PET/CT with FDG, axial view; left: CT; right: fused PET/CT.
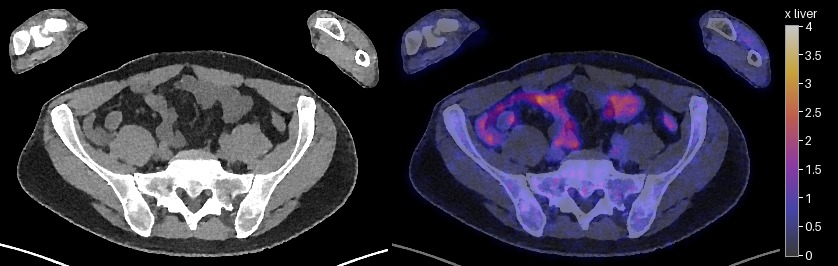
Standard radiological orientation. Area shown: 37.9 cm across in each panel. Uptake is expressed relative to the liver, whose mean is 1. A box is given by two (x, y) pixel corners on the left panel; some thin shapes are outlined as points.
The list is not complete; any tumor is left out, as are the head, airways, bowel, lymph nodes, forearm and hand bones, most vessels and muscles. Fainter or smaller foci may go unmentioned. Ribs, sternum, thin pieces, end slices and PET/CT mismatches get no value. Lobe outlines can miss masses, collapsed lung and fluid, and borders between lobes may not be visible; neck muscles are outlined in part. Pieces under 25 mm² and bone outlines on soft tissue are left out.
The slice passes through the pelvis.
Anatomy and uptake:
Left iliac artery: (219, 134)-(229, 146)
Right iliac artery: (159, 137)-(166, 146)
Left iliac vein: (218, 148)-(237, 161)
Right iliac vein: (156, 145)-(169, 158)
Left deep back muscles: (199, 216)-(230, 238); mean uptake 0.3 times the liver's
Right deep back muscles: (156, 214)-(186, 236); mean uptake 0.3 times the liver's
Left gluteus maximus: (264, 204)-(295, 227)
Right gluteus maximus: (93, 204)-(123, 226)
Left gluteus medius: outline (322, 124) (329, 125) (334, 139) (323, 172) (292, 200) (270, 209) (271, 197) (279, 185) (315, 146); mean uptake 0.3 times the liver's
Right gluteus medius: outline (48, 137) (57, 140) (79, 164) (107, 185) (117, 196) (120, 209) (108, 206) (70, 183) (54, 166) (47, 149); mean uptake 0.3 times the liver's
Left iliopsoas: (228, 119)-(298, 170); mean uptake 0.3 times the liver's
Right iliopsoas: (81, 127)-(154, 172); mean uptake 0.3 times the liver's
Left ilium: outline (300, 95) (311, 96) (314, 101) (310, 145) (274, 185) (256, 229) (247, 237) (237, 237) (235, 218) (240, 204) (251, 191) (255, 175) (278, 170) (294, 152) (300, 131) (297, 109); mean uptake 0.7 times the liver's
Right ilium: outline (62, 103) (69, 106) (76, 137) (89, 157) (117, 175) (132, 175) (139, 195) (153, 216) (147, 237) (131, 229) (113, 187) (63, 143) (51, 120) (51, 110); mean uptake 0.8 times the liver's
Sacrum: (134, 158)-(251, 229); mean uptake 0.8 times the liver's
There is also increased uptake at (140, 96)-(163, 103) and (220, 96)-(240, 112) (brightest of these: peak uptake 2.7 times the liver's mean), outside the named organs.